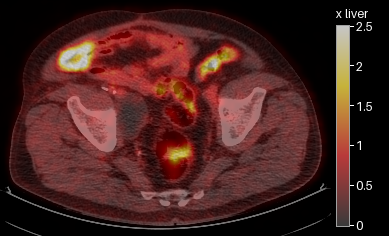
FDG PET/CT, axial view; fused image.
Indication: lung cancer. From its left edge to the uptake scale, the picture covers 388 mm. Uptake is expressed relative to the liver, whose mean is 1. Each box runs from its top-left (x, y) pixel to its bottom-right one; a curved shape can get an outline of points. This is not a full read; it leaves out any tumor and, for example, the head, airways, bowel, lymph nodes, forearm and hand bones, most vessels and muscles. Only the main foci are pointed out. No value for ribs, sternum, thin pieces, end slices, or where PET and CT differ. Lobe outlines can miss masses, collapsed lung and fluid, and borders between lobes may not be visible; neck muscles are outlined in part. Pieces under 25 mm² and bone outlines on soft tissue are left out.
The slice passes through the pelvis.
Outlined structures:
- Left external iliac artery: (210, 85) to (216, 91)
- Right external iliac or femoral artery: (105, 87) to (115, 93)
- Left external iliac vein: (203, 88) to (215, 107)
- Right external iliac vein: (116, 90) to (124, 99)
- Left gluteus maximus: (204, 159) to (297, 205); mean uptake 0.3 times the liver's
- Right gluteus maximus: (38, 165) to (142, 209); mean uptake 0.3 times the liver's
- Left gluteus medius: (241, 104) to (305, 161); mean uptake 0.3 times the liver's
- Right gluteus medius: (27, 120) to (79, 168); mean uptake 0.4 times the liver's
- Left gluteus minimus: outline (273, 96) (281, 101) (275, 122) (249, 143) (249, 135) (263, 118); mean uptake 0.4 times the liver's
- Right gluteus minimus: outline (52, 108) (59, 109) (73, 129) (88, 140) (96, 151) (86, 151) (63, 137) (50, 117); mean uptake 0.4 times the liver's
- Left iliopsoas: (223, 72) to (274, 97); mean uptake 0.4 times the liver's
- Right iliopsoas: (57, 85) to (110, 110); mean uptake 0.5 times the liver's
- Left ilium: (219, 88) to (265, 145); mean uptake 0.4 times the liver's
- Right ilium: (67, 97) to (115, 151); mean uptake 0.5 times the liver's
- Sacrum: (141, 190) to (189, 205) and (192, 191) to (202, 198)
There is also increased uptake at (60, 44) to (90, 69) and (205, 58) to (217, 69) (highest among them: peak over 2.5 x liver, where the scale ends), outside the named organs.